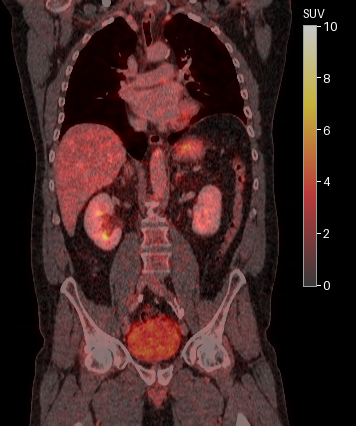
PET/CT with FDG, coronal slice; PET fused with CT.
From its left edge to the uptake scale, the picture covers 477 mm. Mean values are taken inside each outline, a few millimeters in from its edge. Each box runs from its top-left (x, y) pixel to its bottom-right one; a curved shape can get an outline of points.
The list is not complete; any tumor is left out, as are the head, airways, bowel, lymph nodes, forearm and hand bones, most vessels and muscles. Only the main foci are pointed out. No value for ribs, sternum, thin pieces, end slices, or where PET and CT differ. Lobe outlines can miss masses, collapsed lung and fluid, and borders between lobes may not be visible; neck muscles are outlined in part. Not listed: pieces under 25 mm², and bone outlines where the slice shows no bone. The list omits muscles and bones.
The plane lies in the middle of the trunk.
| Structure | Location | Uptake |
|---|---|---|
| left adrenal gland | (176, 165) to (186, 177) | - |
| right adrenal gland | (118, 176) to (125, 185) | - |
| urinary bladder | (128, 325) to (178, 361) | peak SUV 5.0 in this picture |
| left kidney | (192, 184) to (221, 234) | SUVmean 2.7 |
| right kidney | (84, 191) to (120, 250) | SUVmean 2.9 |
| liver | (53, 124) to (125, 235) | SUVmean 2.5 |
| left lower lobe | outline (223, 105) (238, 105) (239, 107) (241, 107) (241, 110) (242, 111) (242, 113) (245, 118) (245, 123) (244, 123) (244, 122) (242, 121) (241, 118) (239, 117) (238, 115) (236, 115) (235, 113) (230, 113) (229, 112) (215, 112) (214, 113) (208, 113) (207, 115) (204, 115) (203, 117) (200, 117) (199, 119) (197, 119) (196, 121) (192, 121) (192, 118) (193, 118) (194, 116) (196, 116) (197, 114) (200, 114) (201, 113) (210, 113) (211, 111) (214, 111) (215, 109) (217, 109) (218, 107) (222, 107) and outline (186, 128) (179, 135) (179, 138) (175, 142) (170, 144) (168, 137) (173, 133) (177, 133) (178, 131) (182, 131) | - |
| right lower lobe | outline (122, 105) (126, 116) (126, 125) (132, 129) (133, 133) (142, 133) (144, 135) (144, 151) (140, 159) (135, 159) (129, 153) (124, 141) (113, 128) (101, 123) (87, 123) (86, 121) (75, 123) (59, 136) (65, 113) (71, 113) (79, 109) (92, 109) (93, 107) (95, 109) (117, 109) | SUVmean 0.5 |
| right middle lobe | (64, 84) to (123, 112) | SUVmean 0.5 |
| left upper lobe | (164, 15) to (241, 112) | SUVmean 0.6 |
| right upper lobe | (68, 17) to (135, 89) | SUVmean 0.5 |
| stomach | (172, 137) to (205, 160) | SUVmean 3.0; within 1 cm of its outline or inside it: peak SUV 5.1 in this picture |
| myocardium | (173, 99) to (196, 127) | SUVmean 2.8 |
| left atrium | (131, 84) to (179, 123) | SUVmean 2.0 |
| right atrium | (133, 118) to (142, 125) | - |
| left ventricle | (176, 109) to (180, 117) | - |
| aorta | (149, 148) to (165, 196) and (147, 45) to (168, 61) | SUVmean 2.1 |
| left iliac artery | (165, 291) to (182, 316) | SUVmean 1.4 |
| right iliac artery | (129, 295) to (141, 311) | - |
| right external iliac artery | (124, 313) to (128, 322) | - |
| left iliac vein | (147, 281) to (165, 296) | SUVmean 1.7 |
| left external iliac vein | (180, 321) to (187, 335) | - |
| right common iliac vein | (136, 276) to (146, 292) | SUVmean 1.5 |
| right iliac vein | (122, 321) to (130, 333) | - |
| inferior vena cava | (129, 120) to (146, 130) | - |
| portal and splenic vein | (194, 165) to (201, 170) | - |
| pulmonary artery | (128, 64) to (174, 87) | SUVmean 2.0 |
On PET there is increased uptake at (203, 210) to (205, 213), in or next to the left kidney (peak SUV 4.3 in this picture). Increased uptake in or close to the right kidney lies at (95, 210) to (104, 215), (96, 229) to (109, 241) and (102, 220) to (105, 222); brightest of these: peak SUV 6.8 in this picture.